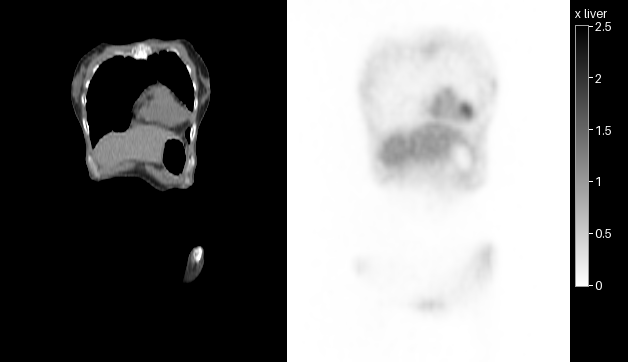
FDG PET/CT, coronal slice; CT on the left, PET in inverted gray scale on the right.
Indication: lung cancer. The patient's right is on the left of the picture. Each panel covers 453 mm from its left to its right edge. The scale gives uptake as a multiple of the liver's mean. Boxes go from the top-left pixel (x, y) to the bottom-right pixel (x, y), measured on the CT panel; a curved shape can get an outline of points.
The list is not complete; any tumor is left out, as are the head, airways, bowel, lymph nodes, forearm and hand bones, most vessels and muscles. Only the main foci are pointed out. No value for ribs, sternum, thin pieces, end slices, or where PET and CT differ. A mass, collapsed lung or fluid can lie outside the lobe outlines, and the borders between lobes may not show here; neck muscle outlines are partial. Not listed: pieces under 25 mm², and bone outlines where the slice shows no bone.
The plane lies in the front part of the trunk.
Structures:
- Liver: (95, 125) to (175, 171); mean uptake on this slice 0.9 times the whole liver's mean
- Right lower lobe: (89, 122) to (111, 146)
- Right middle lobe: (86, 81) to (142, 130); mean uptake 0.2 times the liver's
- Left upper lobe: (148, 53) to (192, 108) and (186, 131) to (188, 136); mean uptake 0.2 times the liver's
- Right upper lobe: (93, 56) to (155, 86); mean uptake 0.2 times the liver's
- Stomach: (162, 137) to (187, 174); mean uptake 0.3 times the liver's
- Myocardium: (175, 106) to (189, 121)
- Right ventricle: (139, 87) to (178, 127); mean uptake 0.8 times the liver's
- Left ilium: (194, 250) to (201, 261)
- Sternum: (132, 44) to (149, 58)
- Right ribs: (94, 66) to (97, 71) and (86, 81) to (88, 86) and (82, 97) to (85, 105) and (83, 122) to (88, 133)
- Left ribs: (173, 50) to (179, 55) and (187, 66) to (190, 71) and (194, 100) to (196, 108) and (190, 125) to (194, 139) and (190, 159) to (193, 161)